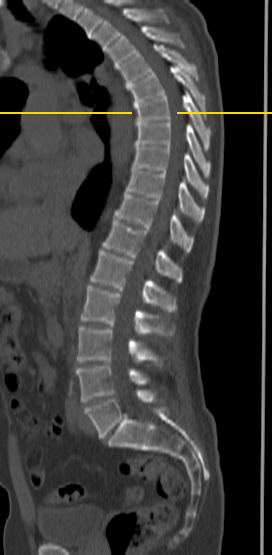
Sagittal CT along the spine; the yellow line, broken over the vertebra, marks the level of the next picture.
Level: T7.
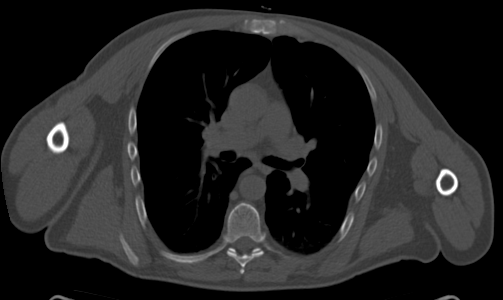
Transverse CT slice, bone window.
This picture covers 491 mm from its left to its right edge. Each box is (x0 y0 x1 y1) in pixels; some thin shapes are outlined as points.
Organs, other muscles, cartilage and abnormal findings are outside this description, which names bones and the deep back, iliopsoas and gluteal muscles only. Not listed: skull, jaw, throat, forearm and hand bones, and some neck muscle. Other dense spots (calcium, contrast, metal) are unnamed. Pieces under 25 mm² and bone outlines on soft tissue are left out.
On this slice:
- T7 vertebra: (228 203 260 242) and (228 251 263 265)
- Left 3rd rib: (358 68 376 99)
- Left 4th rib: (374 125 380 150)
- Left 5th rib: (368 158 376 176)
- Left 6th rib: (355 183 365 202)
- Left 7th rib: (338 214 353 241)
- Left 8th rib: (261 234 270 248)
- Right 3rd rib: (147 31 190 70)
- Right 4th rib: (129 108 136 134)
- Right 5th rib: (127 143 136 161)
- Right 6th rib: (131 168 139 185)
- Right 7th rib: (135 197 146 227)
- Right 8th rib: outline 224,237 227,240 225,246 196,262 177,261 164,254 166,252 181,257 202,255 217,248 223,242
- Sternum: (246 19 280 34)
- Left humerus: (436 168 457 195)
- Right humerus: (46 122 69 153)
- Right scapula: (120 235 137 263)
- Left deep back muscles: (249 257 287 274)
- Right deep back muscles: (206 257 236 273)